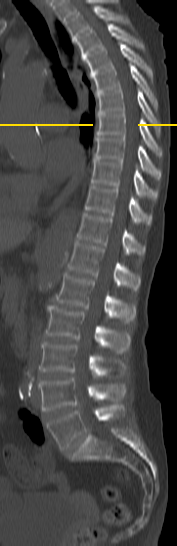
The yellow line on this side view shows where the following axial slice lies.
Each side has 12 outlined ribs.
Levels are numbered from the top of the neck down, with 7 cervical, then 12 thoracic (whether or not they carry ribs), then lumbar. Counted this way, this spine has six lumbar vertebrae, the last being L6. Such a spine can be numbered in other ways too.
Level: T8.
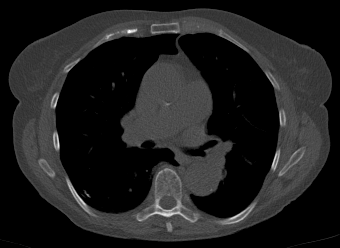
Axial CT, bone window.
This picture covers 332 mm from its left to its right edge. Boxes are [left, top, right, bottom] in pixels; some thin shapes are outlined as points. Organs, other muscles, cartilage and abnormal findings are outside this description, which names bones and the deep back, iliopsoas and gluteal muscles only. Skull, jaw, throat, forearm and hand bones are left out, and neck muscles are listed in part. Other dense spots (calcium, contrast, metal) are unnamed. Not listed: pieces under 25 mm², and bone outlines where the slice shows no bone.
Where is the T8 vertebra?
Outline 164,168 173,170 180,179 180,203 194,213 196,220 187,220 180,214 152,214 138,220 138,213 154,203 155,178.
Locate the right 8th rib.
At [66, 179, 97, 217].
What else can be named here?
Sternum: [150, 22, 179, 33]
Right 6th rib: [50, 93, 57, 107]
Part of T7: [166, 221, 171, 231]
Left 5th rib: [266, 71, 279, 89]
Left 7th rib: [271, 150, 279, 172]
Left 8th rib: [213, 204, 254, 224] and [193, 211, 201, 218]
Right 5th rib: [63, 61, 77, 72]
Right deep back muscles: [134, 216, 163, 231]
Right 4th rib: [94, 35, 110, 46]
Right 7th rib: [54, 131, 59, 151]
Right scapula: [39, 159, 54, 176]
Left scapula: [279, 148, 304, 175]
Left 4th rib: [218, 30, 248, 50]
Left deep back muscles: [174, 218, 200, 231]
Left 6th rib: [280, 110, 285, 126]